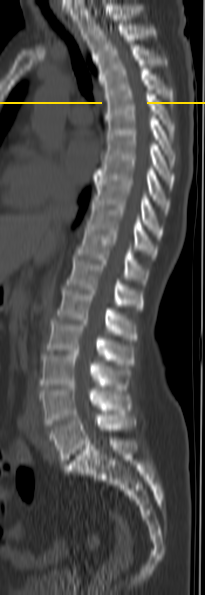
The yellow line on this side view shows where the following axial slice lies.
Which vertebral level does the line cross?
The line runs through the body of T5.
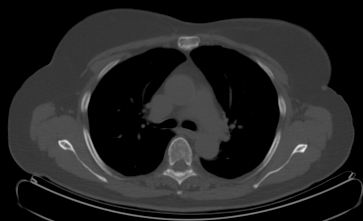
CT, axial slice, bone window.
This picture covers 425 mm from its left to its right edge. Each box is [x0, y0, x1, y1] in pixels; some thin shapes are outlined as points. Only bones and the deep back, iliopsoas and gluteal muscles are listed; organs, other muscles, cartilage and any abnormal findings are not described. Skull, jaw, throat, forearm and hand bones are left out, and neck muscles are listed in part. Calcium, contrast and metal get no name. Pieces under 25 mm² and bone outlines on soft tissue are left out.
[{"structure": "T5 vertebra", "location": "[168, 137, 191, 165] and [157, 168, 198, 183]"}, {"structure": "left 3rd rib", "location": "[258, 61, 273, 78]"}, {"structure": "left 4th rib", "location": "[279, 97, 285, 115]"}, {"structure": "left 5th rib", "location": "[258, 132, 280, 171]"}, {"structure": "right 3rd rib", "location": "[98, 60, 117, 78]"}, {"structure": "right 4th rib", "location": "[81, 92, 89, 112]"}, {"structure": "right 5th rib", "location": "outline 83,129 87,131 97,156 111,175 100,167 91,154"}, {"structure": "sternum", "location": "[177, 36, 199, 49]"}, {"structure": "left scapula", "location": "outline 298,144 306,145 304,151 294,153 280,169 270,173 256,187 253,186 267,173 279,168 289,158"}, {"structure": "right scapula", "location": "outline 63,139 69,141 77,156 90,169 105,178 106,181 91,172 71,150 63,149 58,143 59,140"}, {"structure": "left deep back muscles", "location": "[184, 178, 207, 192]"}, {"structure": "right deep back muscles", "location": "[148, 177, 175, 191]"}]